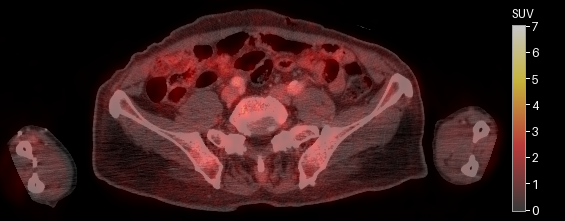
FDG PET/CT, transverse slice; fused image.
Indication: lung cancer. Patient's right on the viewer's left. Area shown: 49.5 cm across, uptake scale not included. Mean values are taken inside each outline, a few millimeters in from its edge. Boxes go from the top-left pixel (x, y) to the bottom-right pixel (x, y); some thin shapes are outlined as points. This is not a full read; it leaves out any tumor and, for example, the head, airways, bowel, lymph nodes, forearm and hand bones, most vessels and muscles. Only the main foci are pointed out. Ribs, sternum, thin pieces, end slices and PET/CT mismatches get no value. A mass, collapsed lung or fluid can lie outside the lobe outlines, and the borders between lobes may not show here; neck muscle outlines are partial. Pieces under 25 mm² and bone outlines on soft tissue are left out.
Pelvic level.
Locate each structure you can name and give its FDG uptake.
Outlined structures:
- Left iliac artery: (289, 81) to (305, 92)
- Right iliac artery: (230, 76) to (243, 86)
- Left iliac vein: (270, 84) to (291, 102)
- Right iliac vein: (221, 86) to (237, 102)
- Left deep back muscles: (269, 158) to (294, 191); SUVmean 1.0
- Right deep back muscles: (224, 157) to (255, 192); SUVmean 1.0
- Left gluteus maximus: (327, 160) to (362, 179)
- Right gluteus maximus: (164, 166) to (195, 182)
- Left gluteus medius: outline (401, 100) (402, 115) (386, 142) (351, 159) (335, 160) (335, 153) (350, 136); SUVmean 0.7
- Right gluteus medius: outline (121, 118) (138, 124) (182, 150) (191, 163) (189, 166) (138, 145) (121, 128); SUVmean 0.7
- Left iliopsoas: (295, 87) to (383, 125); SUVmean 1.0
- Right iliopsoas: (141, 90) to (220, 131); SUVmean 0.9
- Left ilium: outline (395, 73) (405, 76) (411, 83) (411, 95) (401, 95) (346, 135) (332, 150) (314, 183) (299, 188) (301, 155) (316, 142) (324, 127) (349, 126) (372, 112); SUVmean 1.5
- Right ilium: outline (118, 89) (125, 92) (134, 108) (150, 123) (170, 132) (197, 132) (203, 145) (222, 164) (218, 188) (207, 182) (186, 152) (174, 142) (128, 115) (115, 117) (110, 114) (109, 101); SUVmean 1.6
- Sacrum: (272, 126) to (318, 148) and (207, 129) to (243, 149) and (266, 126) to (275, 131); SUVmean 1.4
- Vertebra: (230, 96) to (286, 129) and (227, 146) to (242, 152) and (258, 161) to (263, 169); SUVmean 2.2